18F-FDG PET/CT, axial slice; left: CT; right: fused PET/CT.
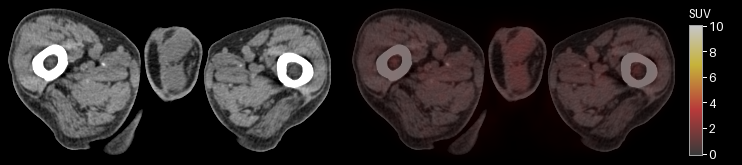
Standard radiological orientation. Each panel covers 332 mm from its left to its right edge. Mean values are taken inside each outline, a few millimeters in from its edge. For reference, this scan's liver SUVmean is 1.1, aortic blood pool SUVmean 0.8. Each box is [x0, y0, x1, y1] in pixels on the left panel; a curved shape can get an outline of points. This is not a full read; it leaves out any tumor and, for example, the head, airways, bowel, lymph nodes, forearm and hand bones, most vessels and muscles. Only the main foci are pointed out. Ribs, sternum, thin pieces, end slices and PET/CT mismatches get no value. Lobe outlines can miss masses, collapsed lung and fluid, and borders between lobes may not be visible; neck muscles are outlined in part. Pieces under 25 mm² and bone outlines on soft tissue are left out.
Upper thighs.
Left gluteus maximus [260, 99, 296, 131]: mean SUV 0.5. The right gluteus maximus is at [49, 95, 88, 133], mean SUV 0.4. The left femur is at [277, 52, 313, 87], mean SUV 0.5. The right femur is at [32, 44, 67, 80], mean SUV 0.5.